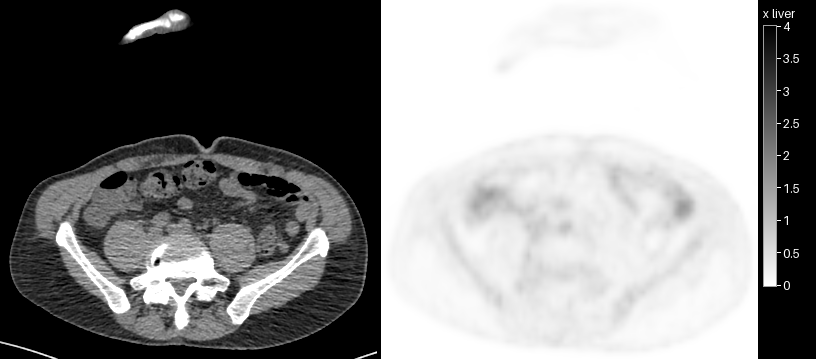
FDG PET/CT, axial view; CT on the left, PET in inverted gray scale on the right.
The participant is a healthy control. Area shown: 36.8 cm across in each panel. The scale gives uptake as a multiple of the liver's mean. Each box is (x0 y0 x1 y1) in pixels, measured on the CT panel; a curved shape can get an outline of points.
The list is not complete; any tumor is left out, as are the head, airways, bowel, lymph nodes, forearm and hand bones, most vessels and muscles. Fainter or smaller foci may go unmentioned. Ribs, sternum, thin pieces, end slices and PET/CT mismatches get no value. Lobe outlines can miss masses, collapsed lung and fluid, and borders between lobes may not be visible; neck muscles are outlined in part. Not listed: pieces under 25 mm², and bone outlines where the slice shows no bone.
The slice passes through the pelvis.
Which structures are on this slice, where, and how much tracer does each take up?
| Structure | Location | Uptake |
|---|---|---|
| left iliac artery | (179 218 191 230) | - |
| right iliac artery | (152 212 170 227) | - |
| left common iliac vein | (166 223 188 234) | - |
| right common iliac vein | (148 226 161 239) | - |
| left deep back muscles | (189 306 228 337) | mean uptake 0.3 times the liver's |
| right deep back muscles | (125 303 173 337) | mean uptake 0.3 times the liver's |
| left gluteus medius | (254 257 322 311) | mean uptake 0.2 times the liver's |
| right gluteus medius | outline 62,252 87,275 101,294 99,296 94,296 75,282 63,265 60,257 | mean uptake 0.2 times the liver's |
| left psoas | (209 224 253 270) | mean uptake 0.2 times the liver's |
| left iliacus | outline 291,254 293,256 287,262 267,276 246,282 245,275 252,269 281,260 | mean uptake 0.2 times the liver's |
| right psoas | (105 221 145 270) | mean uptake 0.3 times the liver's |
| right iliacus | outline 80,241 107,263 116,279 109,279 89,262 80,248 78,243 | mean uptake 0.3 times the liver's |
| left ilium | outline 316,229 324,232 327,241 324,256 309,257 284,279 263,291 253,301 242,322 232,322 228,306 237,294 246,286 284,268 | mean uptake 0.5 times the liver's |
| right ilium | outline 65,221 77,247 94,270 121,289 127,298 127,310 119,313 112,310 105,295 57,242 58,231 | mean uptake 0.5 times the liver's |
| vertebrae (parts of two levels) | (151 243 165 262) and (131 254 229 303) and (150 291 168 303) and (196 292 207 299) and (175 306 187 328) | mean uptake 0.5 times the liver's |